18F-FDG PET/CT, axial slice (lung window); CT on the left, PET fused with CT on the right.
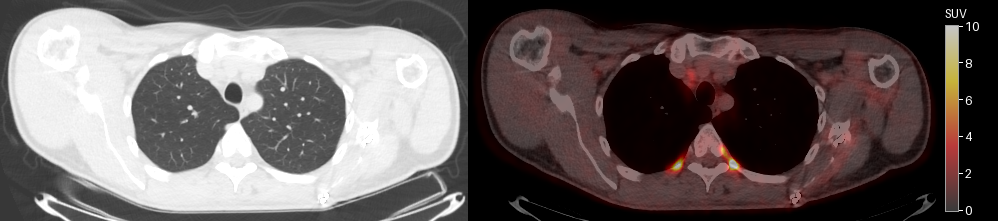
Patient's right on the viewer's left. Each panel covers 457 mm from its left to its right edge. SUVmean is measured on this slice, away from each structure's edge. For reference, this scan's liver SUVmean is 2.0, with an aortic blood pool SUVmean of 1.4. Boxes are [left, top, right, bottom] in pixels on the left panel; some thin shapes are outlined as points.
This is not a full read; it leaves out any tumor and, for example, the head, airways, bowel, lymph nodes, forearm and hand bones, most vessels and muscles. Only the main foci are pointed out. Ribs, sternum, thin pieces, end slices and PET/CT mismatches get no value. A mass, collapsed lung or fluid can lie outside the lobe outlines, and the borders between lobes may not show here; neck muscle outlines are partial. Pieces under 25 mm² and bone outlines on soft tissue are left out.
The slice passes through the chest.
On this slice:
Left upper lobe: [241, 58, 346, 174]; SUVmean 0.3, well below the liver
Right upper lobe: [131, 55, 238, 172]; SUVmean 0.3 outside the focus, well below the liver
Left deep back muscles: [241, 173, 275, 195]; SUVmean 0.8
Right deep back muscles: [198, 173, 231, 195]; SUVmean 0.7
Left clavicle: [255, 52, 263, 61]
Right clavicle: [197, 38, 215, 61]; SUVmean 0.9
Left humerus: [396, 55, 427, 87]; SUVmean 0.4
Right humerus: [37, 26, 79, 71]; SUVmean 0.4
Left scapula: [358, 120, 377, 146] and [320, 192, 327, 201]; SUVmean 0.8
Right scapula: outline 84,66 88,69 87,89 99,101 110,143 142,187 130,177 111,149 99,116 90,111 78,95 76,75; SUVmean 0.6
Sternum: [213, 34, 260, 56]
Vertebra: [223, 125, 249, 156] and outline 220,164 235,169 252,166 255,168 246,173 235,187 232,179 216,167; SUVmean 1.4
Right ribs: [149, 55, 166, 66] and [124, 98, 130, 116] and [128, 138, 137, 156] and [147, 167, 167, 180]
Left ribs: [282, 51, 286, 59] and [305, 57, 321, 68] and [343, 87, 352, 101] and [345, 114, 352, 132] and [332, 146, 345, 163] and [267, 169, 312, 182]
A focus of increased uptake lies in the chest, left of the midline, next to the left upper lobe and the spine, at [248, 145, 269, 172]; peak above SUV 10, the top of the scale. Focal uptake at the edge of the right upper lobe, at [194, 154, 213, 172]: peak above SUV 10, the top of the scale. A focus of increased uptake lies in the chest, right of the midline, next to the right upper lobe, at [216, 71, 221, 85]; peak SUV 3.4 in this picture.